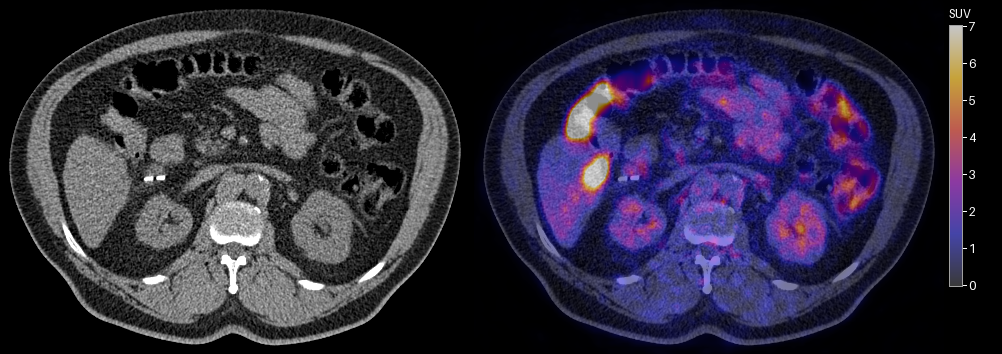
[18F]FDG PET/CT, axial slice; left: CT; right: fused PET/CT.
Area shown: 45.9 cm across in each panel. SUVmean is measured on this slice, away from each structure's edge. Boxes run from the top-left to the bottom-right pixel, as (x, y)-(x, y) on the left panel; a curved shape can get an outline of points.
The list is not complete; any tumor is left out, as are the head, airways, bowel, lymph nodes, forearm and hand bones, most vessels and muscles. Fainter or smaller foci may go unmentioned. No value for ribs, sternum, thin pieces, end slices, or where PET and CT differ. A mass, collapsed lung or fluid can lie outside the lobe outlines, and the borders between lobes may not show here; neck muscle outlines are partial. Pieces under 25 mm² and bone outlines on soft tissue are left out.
Abdomen.
Outlined structures:
Left kidney: (291, 189)-(352, 262); SUVmean 2.5
Right kidney: (136, 194)-(192, 247); SUVmean 2.4
Liver: (63, 134)-(131, 247) and (152, 166)-(162, 171); SUVmean 1.9 outside the focus
Pancreas: (194, 126)-(225, 155); SUVmean 1.1
Aorta: (243, 172)-(268, 198); SUVmean 1.5
Inferior vena cava: (197, 165)-(222, 181); SUVmean 1.3
Left deep back muscles: (239, 265)-(325, 322); SUVmean 0.8
Right deep back muscles: (142, 265)-(225, 318); SUVmean 0.9
Left psoas: (262, 228)-(272, 248)
Right psoas: (196, 222)-(208, 248)
Vertebra: (211, 229)-(258, 244) and outline (223, 256) (227, 256) (231, 260) (244, 257) (244, 264) (240, 264) (236, 268) (236, 290) (233, 293) (229, 291) (231, 277) (229, 276) (228, 265) (222, 262)
Right ribs: (62, 223)-(84, 255) and (143, 276)-(162, 282)
Left ribs: (360, 262)-(384, 281) and (300, 280)-(322, 288)
Increased uptake in or close to the left kidney lies at (322, 223)-(330, 233); peak SUV 5.3 in this picture.
There is a focus of increased uptake at the edge of the liver (peak above SUV 7, the top of the scale), at (107, 154)-(135, 192).
Further areas of uptake in the abdomen or pelvis: (91, 81)-(147, 141), (364, 96)-(377, 119), (376, 197)-(385, 207) and (369, 181)-(378, 187); brightest of these: peak above SUV 7, the top of the scale.